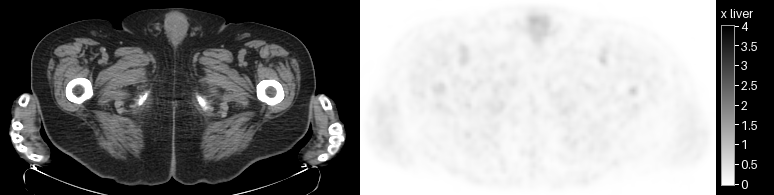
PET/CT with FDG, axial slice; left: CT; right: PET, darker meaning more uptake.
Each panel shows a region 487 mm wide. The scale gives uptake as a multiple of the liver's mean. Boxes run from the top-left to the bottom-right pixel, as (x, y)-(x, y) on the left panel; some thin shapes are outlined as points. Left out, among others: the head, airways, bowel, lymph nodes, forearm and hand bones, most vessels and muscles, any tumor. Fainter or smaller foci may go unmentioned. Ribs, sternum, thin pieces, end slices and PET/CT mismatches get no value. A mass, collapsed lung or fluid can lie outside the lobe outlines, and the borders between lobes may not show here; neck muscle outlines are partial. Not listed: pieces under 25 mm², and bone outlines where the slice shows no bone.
Pelvic level.
| Structure | Location | Uptake |
|---|---|---|
| left gluteus maximus | (205, 113)-(257, 158) | mean uptake 0.2 times the liver's |
| right gluteus maximus | (88, 112)-(141, 155) | mean uptake 0.2 times the liver's |
| left ischium | (197, 97)-(206, 108) | - |
| right ischium | (139, 94)-(146, 104) | - |
| left femur | (257, 79)-(284, 105) | mean uptake 0.3 times the liver's |
| right femur | (66, 77)-(92, 103) | mean uptake 0.4 times the liver's |